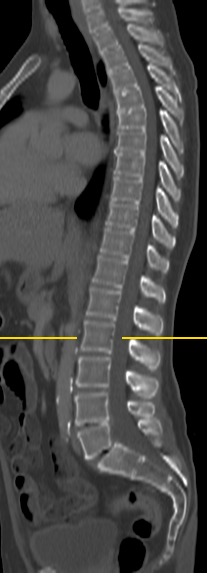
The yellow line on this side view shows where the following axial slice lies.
The line runs through the body of L2.
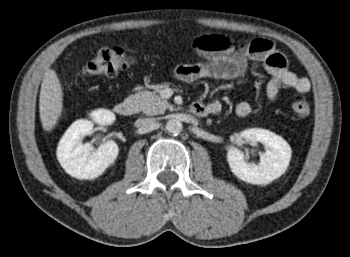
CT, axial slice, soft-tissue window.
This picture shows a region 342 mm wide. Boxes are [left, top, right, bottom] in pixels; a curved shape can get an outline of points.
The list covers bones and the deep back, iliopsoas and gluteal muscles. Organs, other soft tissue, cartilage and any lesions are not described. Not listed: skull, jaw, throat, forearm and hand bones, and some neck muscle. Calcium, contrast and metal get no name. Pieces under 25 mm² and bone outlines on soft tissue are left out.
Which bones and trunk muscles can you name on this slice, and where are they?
On this slice:
- L2 vertebra: outline 160,139 176,140 185,147 188,178 211,196 200,192 184,195 179,186 171,189 180,179 180,174 171,169 156,174 157,181 165,189 155,186 148,193 140,190 126,192 146,179 149,148
- Left deep back muscles: [175, 196, 239, 235]
- Right deep back muscles: [94, 194, 163, 235]
- Left psoas: [192, 145, 213, 181]
- Right psoas: [126, 144, 142, 179]